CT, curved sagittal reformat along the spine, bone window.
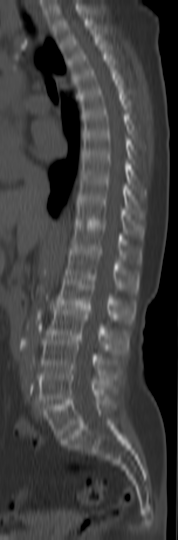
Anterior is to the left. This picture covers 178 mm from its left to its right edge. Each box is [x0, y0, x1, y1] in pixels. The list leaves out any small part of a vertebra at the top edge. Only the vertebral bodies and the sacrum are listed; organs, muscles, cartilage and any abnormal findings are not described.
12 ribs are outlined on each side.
Numbering runs down from C1 and counts 12 vertebrae as thoracic, with or without ribs. That leaves six lumbar vertebrae above the sacrum. Other ways of numbering can give other names.
The vertebral bodies shown are:
- C7: [41, 0, 56, 10] (cut by the top edge)
- T1: [48, 14, 63, 25]
- T2: [55, 29, 71, 44]
- T3: [63, 45, 81, 59]
- T4: [73, 60, 90, 79]
- T5: [77, 75, 99, 94]
- T6: [81, 95, 104, 114]
- T7: [84, 119, 109, 134]
- T8: [84, 139, 110, 154]
- T9: [83, 160, 109, 179]
- T10: [78, 180, 108, 199]
- T11: [77, 205, 104, 224]
- T12: [73, 230, 102, 249]
- L1: [68, 253, 99, 279]
- L2: [59, 284, 93, 309]
- L3: [49, 314, 84, 339]
- L4: [42, 343, 77, 364]
- L5: [40, 375, 72, 399]
- L6: [47, 403, 76, 431]
- Sacrum and coccyx: [60, 420, 152, 529]